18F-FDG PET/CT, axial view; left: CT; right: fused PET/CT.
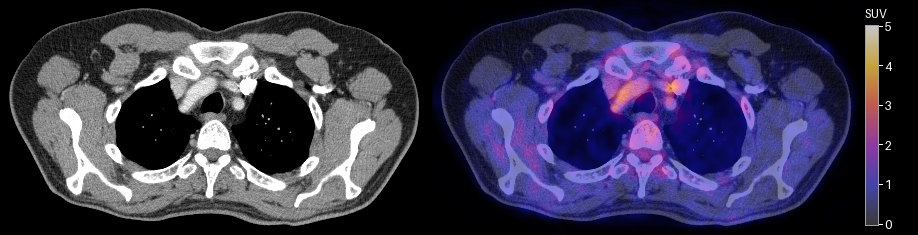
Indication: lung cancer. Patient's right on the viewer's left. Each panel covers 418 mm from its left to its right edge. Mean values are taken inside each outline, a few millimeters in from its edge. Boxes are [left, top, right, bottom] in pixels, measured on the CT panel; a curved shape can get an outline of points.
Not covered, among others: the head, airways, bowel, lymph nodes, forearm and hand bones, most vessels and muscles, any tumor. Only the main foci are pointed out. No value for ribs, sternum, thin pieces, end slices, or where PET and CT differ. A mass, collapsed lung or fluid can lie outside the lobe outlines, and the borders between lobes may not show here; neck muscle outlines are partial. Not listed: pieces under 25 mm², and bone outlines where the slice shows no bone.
Chest.
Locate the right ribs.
At [135, 69, 165, 88] and [107, 100, 120, 121] and [106, 145, 120, 162] and [133, 157, 187, 182].
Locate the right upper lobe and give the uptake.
At [116, 79, 199, 168]; SUVmean 0.7.
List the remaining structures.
Left ribs: [266, 68, 291, 85] and [309, 99, 322, 127] and [300, 157, 317, 175] and outline 241,161 282,182 282,189 269,189 250,180
Left clavicle: [233, 55, 259, 77]; SUVmean 1.8
Left deep back muscles: [216, 169, 245, 193]; SUVmean 0.8
Right clavicle: [171, 55, 199, 79]; SUVmean 1.2
Left scapula: outline 365,119 373,121 374,128 359,141 350,169 350,179 360,188 359,192 348,198 345,183 336,174 323,181 317,193 297,204 299,194 313,191 321,179 349,155 351,130; SUVmean 0.8
Right deep back muscles: [176, 169, 205, 193]; SUVmean 0.8
Left upper lobe: [232, 82, 314, 173]; SUVmean 0.8
Sternum: [189, 42, 247, 63]
Vertebrae (parts of two levels): [198, 120, 229, 148] and [195, 154, 205, 159] and [220, 156, 229, 161] and outline 195,159 205,160 207,166 217,166 223,160 228,160 215,176 211,196 206,195 207,176 204,168 and [180, 163, 195, 178] and [230, 166, 243, 178]; SUVmean 2.0
Right scapula: outline 68,107 73,108 81,120 79,146 110,183 131,190 128,198 92,172 85,175 79,192 69,188 67,179 76,171 77,160 71,129 60,117 61,110; SUVmean 0.8